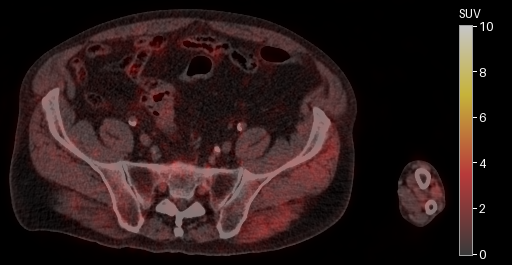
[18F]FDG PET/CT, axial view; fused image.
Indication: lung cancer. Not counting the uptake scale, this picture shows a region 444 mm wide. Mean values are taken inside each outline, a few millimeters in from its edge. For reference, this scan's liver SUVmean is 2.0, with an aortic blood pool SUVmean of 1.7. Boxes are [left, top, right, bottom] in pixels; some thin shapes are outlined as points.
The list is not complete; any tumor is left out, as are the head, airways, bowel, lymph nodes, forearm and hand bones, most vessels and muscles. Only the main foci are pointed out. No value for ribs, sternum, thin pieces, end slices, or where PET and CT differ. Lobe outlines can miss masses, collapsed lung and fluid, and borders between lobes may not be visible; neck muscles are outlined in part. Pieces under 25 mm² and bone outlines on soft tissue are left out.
Pelvis.
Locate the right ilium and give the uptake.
Outline 55,87 58,89 58,109 69,139 96,160 125,163 123,174 139,203 143,218 137,231 119,225 112,196 101,175 59,143 50,131 43,98; SUVmean about 1.1.
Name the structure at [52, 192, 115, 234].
Right gluteus maximus, SUVmean about 1.0.
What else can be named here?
Right iliopsoas: [61, 107, 131, 160]; SUVmean about 0.8
Left iliac vein: [221, 141, 231, 152]
Left iliopsoas: [236, 110, 312, 169]; SUVmean about 0.9
Sacrum: [124, 161, 242, 211] and outline 166,198 180,212 188,209 195,201 205,212 183,217 180,221 182,231 176,234 175,229 178,226 175,216 156,211 156,206; SUVmean about 1.0
Right deep back muscles: [144, 215, 171, 239]; SUVmean about 0.6
Left gluteus maximus: [244, 206, 300, 239]; SUVmean about 2.0
Left ilium: outline 313,107 319,107 329,120 319,151 273,175 255,193 239,231 221,237 216,224 221,210 240,185 244,170 268,172 302,152 312,134; SUVmean about 0.9
Left gluteus medius: outline 332,138 337,144 336,165 323,188 266,208 255,208 256,198 273,180 312,163; SUVmean about 1.5
Right gluteus medius: [29, 130, 108, 200]; SUVmean about 1.0
Right iliac artery: [129, 116, 135, 125]
Right iliac vein: [140, 133, 149, 145]
Left iliac artery: [238, 123, 245, 129]
Left deep back muscles: [187, 220, 212, 240]; SUVmean about 0.7